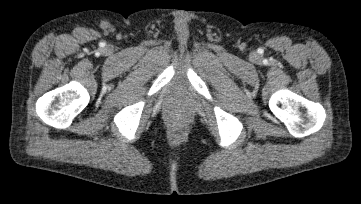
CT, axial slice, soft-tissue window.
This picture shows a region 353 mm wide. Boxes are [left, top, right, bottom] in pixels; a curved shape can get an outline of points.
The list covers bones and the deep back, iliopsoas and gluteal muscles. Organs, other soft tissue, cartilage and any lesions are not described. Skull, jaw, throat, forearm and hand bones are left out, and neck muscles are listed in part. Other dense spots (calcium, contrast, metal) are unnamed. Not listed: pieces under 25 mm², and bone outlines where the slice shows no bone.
The slice passes through the pelvis.
Labeled structures:
- Left ischium: [214, 106, 242, 146]
- Left pubic bone: [187, 67, 209, 100]
- Right ischium: [114, 101, 143, 139]
- Right pubic bone: [149, 66, 174, 94]
- Left femur: [269, 89, 324, 136]
- Right femur: [35, 81, 89, 128]
- Left gluteus maximus: [201, 136, 326, 179]
- Right gluteus maximus: [29, 127, 149, 174]
- Left iliopsoas: [269, 67, 288, 88]
- Right iliopsoas: [72, 59, 92, 83]